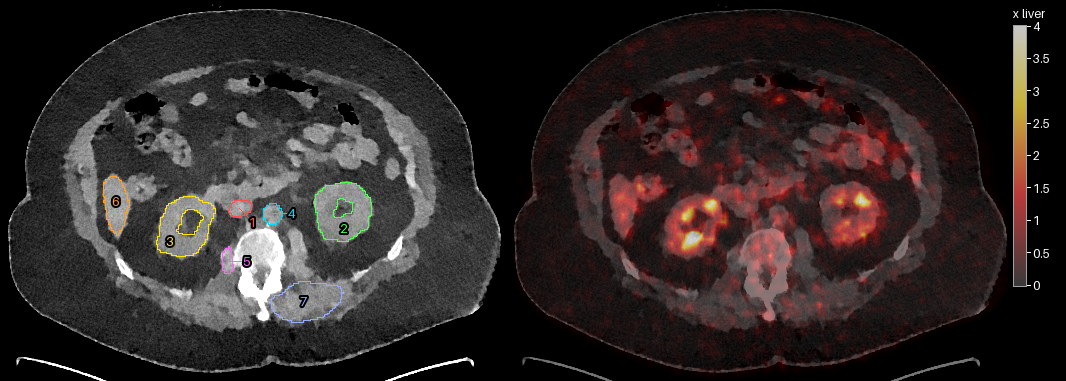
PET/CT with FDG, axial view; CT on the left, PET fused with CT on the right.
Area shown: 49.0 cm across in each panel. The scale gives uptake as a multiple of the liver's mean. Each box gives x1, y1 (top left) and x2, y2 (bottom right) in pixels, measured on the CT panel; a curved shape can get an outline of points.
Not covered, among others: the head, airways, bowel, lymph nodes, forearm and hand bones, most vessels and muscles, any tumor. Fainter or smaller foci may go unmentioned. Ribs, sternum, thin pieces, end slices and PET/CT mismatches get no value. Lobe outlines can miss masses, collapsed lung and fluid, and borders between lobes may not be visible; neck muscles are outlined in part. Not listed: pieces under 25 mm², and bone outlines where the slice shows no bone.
Abdominal level.
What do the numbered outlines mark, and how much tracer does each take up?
1: inferior vena cava, mean uptake 0.6 times the liver's
2: left kidney, mean uptake 1.2 times the liver's
3: right kidney, mean uptake 1.6 times the liver's
4: aorta, mean uptake 0.7 times the liver's
5: right psoas
6: liver, mean uptake on this slice 1.1 times the whole liver's mean
7: left deep back muscles, mean uptake 0.3 times the liver's
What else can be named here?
Right deep back muscles: x1=184 y1=289 x2=253 y2=327; mean uptake 0.2 times the liver's
Left psoas: x1=288 y1=231 x2=304 y2=270; mean uptake 0.2 times the liver's
Vertebrae (parts of two levels): x1=235 y1=230 x2=282 y2=293 and x1=245 y1=280 x2=276 y2=298 and x1=259 y1=305 x2=268 y2=319; mean uptake 0.7 times the liver's
Right ribs: x1=116 y1=258 x2=132 y2=279 and x1=170 y1=289 x2=190 y2=294
Left ribs: x1=384 y1=235 x2=403 y2=259 and x1=351 y1=269 x2=367 y2=280
Increased uptake in or close to the left kidney lies at x1=330 y1=198 x2=336 y2=203 and x1=348 y1=192 x2=364 y2=206; highest among them: peak above 4 times the liver's mean, the top of the scale. On PET there is increased uptake at x1=175 y1=208 x2=187 y2=221, x1=176 y1=231 x2=197 y2=250 and x1=198 y1=199 x2=211 y2=211, in or next to the right kidney (highest among them: peak above 4 times the liver's mean, the top of the scale).